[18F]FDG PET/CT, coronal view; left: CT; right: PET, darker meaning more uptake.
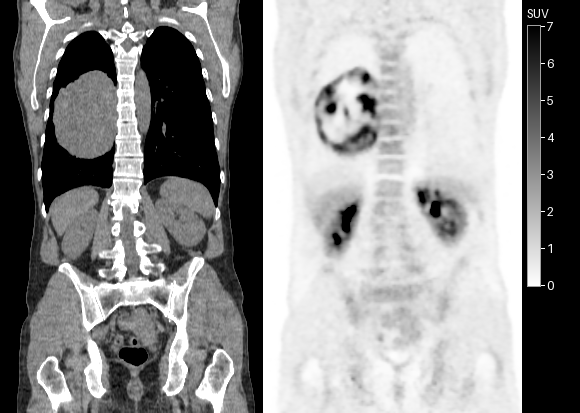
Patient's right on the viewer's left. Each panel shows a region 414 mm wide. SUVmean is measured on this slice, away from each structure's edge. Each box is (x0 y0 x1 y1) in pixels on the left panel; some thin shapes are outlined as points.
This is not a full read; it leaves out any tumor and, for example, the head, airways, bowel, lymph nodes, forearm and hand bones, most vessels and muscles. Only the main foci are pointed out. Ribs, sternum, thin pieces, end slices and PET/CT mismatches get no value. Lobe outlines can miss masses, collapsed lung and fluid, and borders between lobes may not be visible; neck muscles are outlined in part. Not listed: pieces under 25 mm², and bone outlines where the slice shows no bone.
The plane lies in the back part of the trunk.
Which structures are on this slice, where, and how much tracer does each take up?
Left kidney, (159 200 205 245), SUVmean 5.0. Right kidney, (61 211 95 257), above SUV 7, the top of the scale. The liver is at (49 188 97 236), SUVmean 2.5. Left lower lobe, (141 53 219 205), SUVmean 0.5. The right lower lobe is at outline 49,100 53,138 58,147 67,153 68,158 78,158 86,162 98,160 100,156 106,155 111,150 113,144 113,155 111,156 111,184 108,187 93,184 74,185 56,194 48,202 46,210 43,199 41,162 49,117 and (100 60 116 83) and outline 55,79 56,81 58,79 67,80 65,80 59,86 53,96 51,97 51,93 53,92 53,83, SUVmean 0.6. Left upper lobe, (142 26 201 78), SUVmean 0.3. The right upper lobe is at (55 32 113 80), SUVmean 0.3. Spleen (159 178 213 217): SUVmean 2.5. Aorta, (134 69 150 133), SUVmean 1.5. Left deep back muscles (129 0 149 27): SUVmean 0.7. The right deep back muscles are at (103 4 123 29), SUVmean 0.8. Right gluteus maximus at (31 332 41 349). The left gluteus medius is at (191 265 238 347), SUVmean 0.6. Right gluteus medius, (33 272 78 359), SUVmean 0.6. Left gluteus minimus: (194 334 197 336). Left psoas, outline 143,192 149,199 161,225 167,249 156,238 142,210, SUVmean 0.6. Left iliacus at (175 269 183 280). Right psoas (93 199 107 254): SUVmean 0.6. The right iliacus is at (78 271 84 277). The left ilium and ischium are at outline 195,257 202,258 202,266 191,283 186,301 184,329 188,347 182,357 186,367 185,377 182,387 177,393 166,394 162,387 169,373 169,351 177,333 177,325 167,317 167,313 169,312 174,283 177,286 182,286 186,282 189,267, SUVmean 1.5. The right ilium is at outline 61,264 69,265 82,285 91,286 94,300 102,319 88,331 83,322 81,299 70,279 59,271 59,265, SUVmean 1.7. Right hip bone (84 339 105 398): SUVmean 1.5. Sacrum, (93 279 172 319), SUVmean 1.7. Left femur (195 350 232 412): SUVmean 0.6. Right femur (37 357 70 412): SUVmean 0.4. Left scapula outline 201,2 205,2 206,4 205,18 207,24 209,26 212,38 227,65 227,75 229,81 229,90 227,96 224,96 222,92 222,65 219,56 217,55 213,40 211,39 210,33 208,31 208,26 206,25 204,19 196,13 183,10 186,7 188,9 193,9: SUVmean 0.9. Right scapula, outline 31,0 45,0 45,3 44,4 44,8 45,9 45,11 47,12 47,15 49,18 51,19 63,19 64,18 67,18 67,20 65,20 64,22 62,22 61,24 54,24 53,25 51,25 48,31 45,35 45,38 42,44 42,46 41,47 41,50 39,53 39,61 37,63 37,66 35,70 35,73 34,74 34,96 36,100 36,103 37,104 37,106 36,108 32,108 32,105 31,104 31,93 33,89 33,79 34,78 34,72 35,71 35,67 37,64 37,60 38,59 38,53 39,52 39,49 40,48 40,44 42,43 42,39 43,38 43,35 45,32 45,23 43,22 43,19 41,17 40,17 34,5 31,3, SUVmean 0.8. Vertebrae (parts of 17 levels), (122 0 126 3) and (124 9 127 17) and (122 23 133 32) and (109 30 125 43) and (129 32 143 41) and (115 44 136 64) and (117 63 135 78) and (117 79 133 92) and (117 93 133 106) and (117 107 135 122) and (116 123 138 138) and (115 141 141 155) and (114 158 142 177) and (111 179 140 198) and (111 199 137 219) and (134 221 144 234) and (111 223 119 234) and (136 239 160 257) and (99 241 123 263) and (140 258 163 275) and (99 260 125 278), SUVmean 1.8. The right ribs are at (100 32 107 38) and (64 33 75 41) and (111 44 116 53) and (56 49 63 59) and (49 69 55 78) and (46 88 51 97) and (44 109 48 120) and (40 135 44 145) and (38 169 40 180) and (42 206 44 217). The left ribs are at (160 18 176 24) and (145 30 151 36) and (186 33 194 41) and (137 44 141 53) and (197 49 202 59) and (202 69 207 80) and (206 90 211 101) and (212 112 215 124) and (215 139 218 148) and (221 172 223 182) and (216 209 219 219).
On PET there is increased uptake at (154 188 195 219) and (175 218 193 236), in or next to the left kidney (highest among them: peak above SUV 7, the top of the scale). On PET there is increased uptake at (68 202 94 249), in or next to the right kidney (peak above SUV 7, the top of the scale).
An area of increased uptake lies in the chest, right of the midline, next to the right lower lobe and the right upper lobe, covering (51 76 79 115); peak above SUV 7, the top of the scale. Increased uptake in the chest, right of the midline, next to the right lower lobe covers (52 93 118 154) (peak above SUV 7, the top of the scale). There is a focus of increased uptake in the chest, right of the midline, next to the right lower lobe and the right upper lobe (peak above SUV 7, the top of the scale), at (84 69 114 87). There is a focus of increased uptake in the chest, right of the midline (peak SUV 4.6 in this picture), at (81 107 85 119).